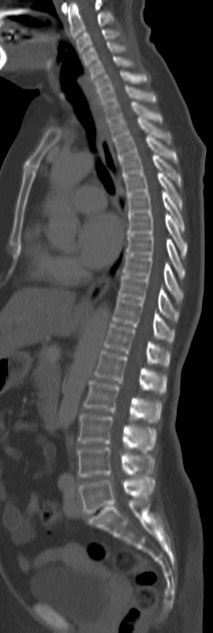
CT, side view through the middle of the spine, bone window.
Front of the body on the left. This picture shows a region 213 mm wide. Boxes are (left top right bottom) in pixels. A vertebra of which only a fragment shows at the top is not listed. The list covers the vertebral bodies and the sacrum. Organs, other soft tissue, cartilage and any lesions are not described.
C1 at (62 3 65 14) (front arch). C2 at (68 3 85 38) (body and dens). C3 at (77 35 90 48). The C4 vertebra is at (83 50 96 64). The C5 vertebra is at (91 63 103 75). C6 at (97 78 109 89). The C7 vertebra is at (101 91 115 101). T1 at (106 105 121 119). T2: (110 122 127 137). T3 at (116 139 135 155). T4: (122 156 142 173). T5: (125 177 147 193). The T6 vertebra is at (128 195 149 212). T7: (129 216 152 233). The T8 vertebra is at (128 237 152 254). T9 at (124 256 151 275). The T10 vertebra is at (120 278 147 299). T11: (114 300 142 323). The T12 vertebra is at (106 327 133 350). The L1 vertebra is at (97 353 125 380). L2: (86 383 117 409). L3 at (80 414 112 440). L4: (78 449 110 476). The L5 vertebra is at (80 480 112 512). Sacrum and coccyx at (89 501 175 620).